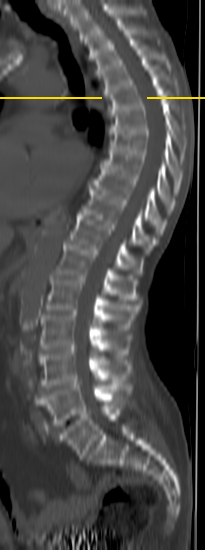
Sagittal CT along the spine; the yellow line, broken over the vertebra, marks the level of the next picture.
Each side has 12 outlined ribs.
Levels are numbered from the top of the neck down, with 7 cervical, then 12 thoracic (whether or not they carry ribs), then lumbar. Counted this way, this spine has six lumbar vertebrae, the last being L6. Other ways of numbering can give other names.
Level: T6.
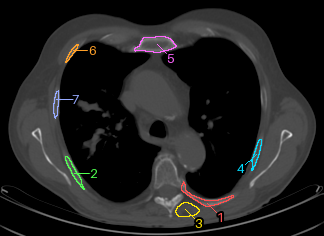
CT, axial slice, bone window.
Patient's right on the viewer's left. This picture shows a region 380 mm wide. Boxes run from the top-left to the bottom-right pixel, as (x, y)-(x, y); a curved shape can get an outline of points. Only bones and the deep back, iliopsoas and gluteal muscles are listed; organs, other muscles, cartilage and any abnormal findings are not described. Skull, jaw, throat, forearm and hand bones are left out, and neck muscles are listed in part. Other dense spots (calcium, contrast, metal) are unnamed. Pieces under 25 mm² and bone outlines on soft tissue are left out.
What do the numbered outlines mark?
1: left rib
2: right rib
3: left deep back muscles
4: left rib
5: sternum
6: right rib
7: right rib
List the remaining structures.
T6 vertebra: (154, 157)-(179, 188) and (154, 197)-(182, 215)
Part of T7: (157, 194)-(181, 201)
Left scapula: outline (284, 129) (289, 131) (291, 136) (282, 142) (275, 160) (250, 187) (251, 180) (276, 155) (280, 142) (280, 134)
Right scapula: outline (37, 128) (39, 128) (41, 132) (43, 148) (48, 158) (57, 168) (66, 174) (70, 184) (47, 160) (40, 142) (32, 135) (32, 131)
Right deep back muscles: (139, 204)-(165, 218)
Left ribs: (240, 43)-(255, 61) and (261, 90)-(266, 109)